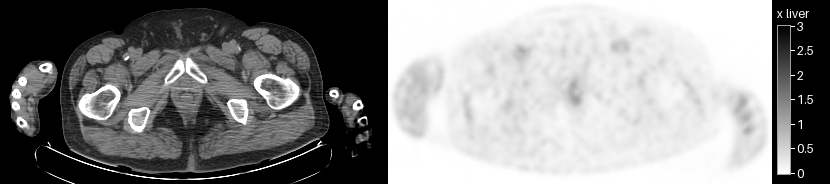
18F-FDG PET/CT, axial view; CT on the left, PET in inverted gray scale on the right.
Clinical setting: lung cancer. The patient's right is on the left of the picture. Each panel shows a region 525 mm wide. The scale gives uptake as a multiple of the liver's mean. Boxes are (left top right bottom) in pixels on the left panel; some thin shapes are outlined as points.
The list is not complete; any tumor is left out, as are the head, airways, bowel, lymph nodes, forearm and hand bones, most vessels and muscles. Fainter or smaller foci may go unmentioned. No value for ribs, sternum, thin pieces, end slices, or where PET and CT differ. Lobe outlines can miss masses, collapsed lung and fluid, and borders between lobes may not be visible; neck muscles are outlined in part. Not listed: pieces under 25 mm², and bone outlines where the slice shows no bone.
The slice passes through the pelvis.
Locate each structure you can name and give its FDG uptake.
Left gluteus maximus (202 106 311 157): mean uptake 0.2 times the liver's. The right gluteus maximus is at (83 127 178 157), mean uptake 0.3 times the liver's. Left iliopsoas (243 51 268 68): mean uptake 0.2 times the liver's. Right iliopsoas, (105 64 126 83), mean uptake 0.3 times the liver's. Left ischium (227 99 248 123): mean uptake 0.3 times the liver's. Left pubic bone, (186 57 206 83), mean uptake 0.4 times the liver's. The right ischium is at (128 107 149 131), mean uptake 0.3 times the liver's. The right pubic bone is at (164 59 183 85), mean uptake 0.3 times the liver's. Left femur, (254 73 298 109), mean uptake 0.1 times the liver's. The right femur is at (79 85 120 120), mean uptake 0.2 times the liver's.